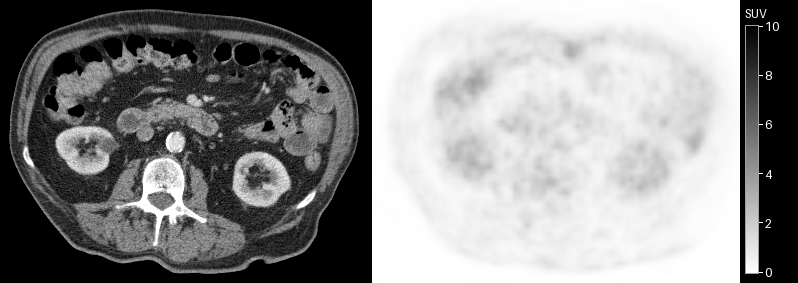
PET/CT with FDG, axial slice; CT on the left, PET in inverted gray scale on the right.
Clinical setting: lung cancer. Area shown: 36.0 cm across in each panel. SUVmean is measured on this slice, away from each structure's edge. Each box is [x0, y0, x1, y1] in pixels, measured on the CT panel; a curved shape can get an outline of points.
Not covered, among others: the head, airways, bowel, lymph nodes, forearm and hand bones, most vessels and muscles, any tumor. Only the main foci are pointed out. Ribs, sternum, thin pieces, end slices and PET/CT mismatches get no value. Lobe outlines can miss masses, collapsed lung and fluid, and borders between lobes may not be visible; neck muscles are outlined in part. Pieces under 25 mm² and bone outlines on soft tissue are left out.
Abdomen.
Left kidney [233, 152, 290, 205]: mean SUV 1.6. Right kidney, [56, 126, 115, 173], mean SUV 1.7. Pancreas [148, 100, 186, 119]: mean SUV 1.3. The aorta is at [165, 132, 184, 151], mean SUV 1.2. IVC: [136, 126, 153, 140]. The left paraspinal muscles are at [164, 220, 240, 259], mean SUV 0.6. Right paraspinal muscles, [82, 212, 152, 248], mean SUV 0.6. Left psoas muscle, [190, 167, 206, 208], mean SUV 1.2. Right psoas muscle, [113, 163, 136, 199], mean SUV 1.0. Vertebra, outline 156,158 170,158 181,167 184,178 181,203 204,220 189,214 164,214 154,245 156,214 145,211 140,205 128,204 140,201 144,196 144,170, mean SUV 1.6. Right rib at [24, 146, 32, 165]. Left rib: [298, 191, 315, 206].